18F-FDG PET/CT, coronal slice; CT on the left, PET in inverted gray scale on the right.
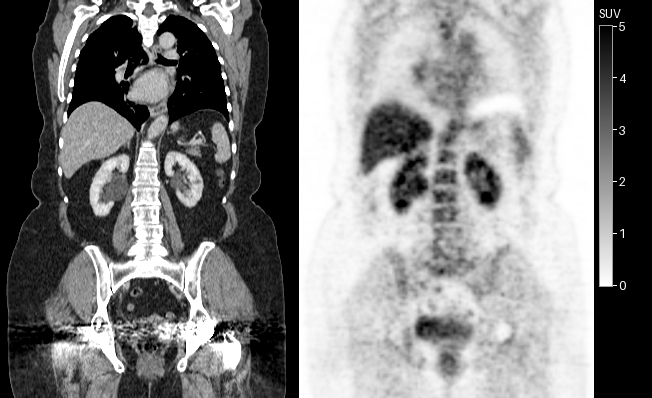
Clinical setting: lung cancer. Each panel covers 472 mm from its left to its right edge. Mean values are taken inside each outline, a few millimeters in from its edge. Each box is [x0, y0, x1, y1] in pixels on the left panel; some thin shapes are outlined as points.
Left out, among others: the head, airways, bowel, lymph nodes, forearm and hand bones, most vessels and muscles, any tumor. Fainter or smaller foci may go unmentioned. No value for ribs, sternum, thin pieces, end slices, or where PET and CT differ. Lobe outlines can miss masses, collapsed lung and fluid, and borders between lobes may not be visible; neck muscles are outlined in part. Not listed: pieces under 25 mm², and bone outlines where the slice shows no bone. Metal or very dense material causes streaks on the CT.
The plane lies in the middle of the trunk.
Anatomy and uptake:
- Right adrenal: [123, 141, 129, 147]
- Left kidney: [164, 152, 202, 207]; mean SUV 4.1
- Right kidney: [90, 154, 128, 217]; mean SUV 4.0
- Liver: [60, 101, 134, 177]; mean SUV 3.9
- Lower lobe of the left lung: [167, 62, 228, 123]; mean SUV 0.6
- Lower lobe of the right lung: [67, 58, 148, 130] and [135, 53, 144, 61]; mean SUV 0.8
- Upper lobe of the left lung: [158, 15, 218, 78]; mean SUV 0.7
- Upper lobe of the right lung: [79, 15, 142, 67]; mean SUV 0.8
- Pancreas: [186, 146, 199, 157]
- Spleen: [211, 122, 230, 162] and [170, 122, 178, 130]; mean SUV 2.5
- Left atrium: [134, 71, 166, 100]; mean SUV 2.6
- Aorta: [147, 115, 166, 138] and [159, 34, 174, 48]; mean SUV 2.9
- Portal or splenic vein: [188, 139, 201, 145]
- Pulmonary artery: [165, 51, 177, 59]; mean SUV 2.7
- Right gluteus maximus: [48, 297, 70, 326] and [62, 372, 75, 397]; mean SUV 0.7
- Left gluteus medius: [202, 250, 250, 316]; mean SUV 1.1
- Right gluteus medius: [62, 250, 93, 316]; mean SUV 1.1
- Left gluteus minimus: [207, 308, 215, 314]
- Left psoas muscle: outline 161,188 165,191 178,229 181,240 181,247 178,249 170,241 167,234 163,201 160,198; mean SUV 1.1
- Right psoas muscle: [113, 191, 130, 249]; mean SUV 1.0
- Left pelvic bone: outline 205,240 213,242 213,247 206,253 199,268 199,297 201,298 201,307 215,321 215,324 213,325 212,335 188,355 183,371 178,371 178,360 186,356 186,340 184,339 184,330 186,329 184,327 189,320 190,314 190,302 184,294 184,270 188,266 190,259 198,251 200,244; mean SUV 1.2
- Right pelvic bone: outline 90,244 96,246 105,261 105,266 108,268 108,275 110,276 111,294 105,304 105,313 112,332 114,354 124,368 120,373 116,371 111,360 107,358 100,348 90,346 86,337 86,327 90,326 90,321 98,307 96,272 89,253 84,249 85,246; mean SUV 1.6
- Sacrum: [109, 259, 183, 290]; mean SUV 2.0
- Left clavicle: [194, 0, 206, 5]
- Right clavicle: [90, 0, 100, 5]
- Left femur: [222, 334, 240, 369]; mean SUV 1.1
- Left humerus: [220, 0, 238, 12]; mean SUV 1.0
- Left scapula: [200, 2, 231, 35]; mean SUV 1.4
- Right scapula: outline 80,4 84,6 95,4 97,12 83,20 75,32 63,71 63,100 60,100 57,93 60,60 74,20 75,8; mean SUV 1.4
- Vertebrae (parts of 12 levels): [139, 0, 148, 3] and [151, 0, 161, 3] and [126, 2, 143, 10] and [153, 2, 171, 10] and [136, 11, 157, 29] and [141, 30, 154, 40] and [144, 41, 150, 46] and [143, 143, 150, 145] and [137, 148, 157, 164] and [133, 169, 158, 185] and [132, 188, 159, 204] and [133, 207, 158, 224] and [136, 225, 161, 241] and [128, 244, 166, 260]; mean SUV 3.1
- Right ribs: [126, 13, 135, 18] and [96, 15, 108, 23] and [82, 34, 87, 40] and [75, 51, 78, 57] and [71, 64, 75, 70] and [69, 79, 73, 87] and [67, 94, 70, 102] and [64, 113, 66, 123] and [59, 139, 61, 147] and [57, 169, 61, 175] and [64, 197, 66, 200]
- Left ribs: [159, 15, 163, 22] and [198, 24, 205, 31] and [212, 43, 218, 50] and [219, 56, 222, 65] and [221, 73, 225, 78] and [225, 86, 229, 95] and [227, 103, 230, 112] and [229, 122, 232, 130] and [231, 145, 235, 153] and [231, 173, 234, 179] and [223, 197, 225, 202]
Increased uptake in or close to the left kidney lies at [184, 193, 188, 198]; peak above the display maximum of SUV 5. On PET there is increased uptake at [100, 176, 103, 181], [100, 201, 105, 206] and [111, 161, 113, 164], in or next to the right kidney (highest among them: peak above the display maximum of SUV 5).